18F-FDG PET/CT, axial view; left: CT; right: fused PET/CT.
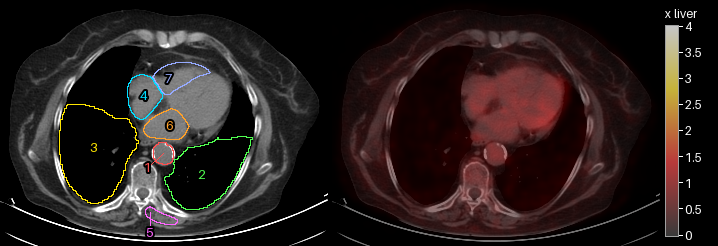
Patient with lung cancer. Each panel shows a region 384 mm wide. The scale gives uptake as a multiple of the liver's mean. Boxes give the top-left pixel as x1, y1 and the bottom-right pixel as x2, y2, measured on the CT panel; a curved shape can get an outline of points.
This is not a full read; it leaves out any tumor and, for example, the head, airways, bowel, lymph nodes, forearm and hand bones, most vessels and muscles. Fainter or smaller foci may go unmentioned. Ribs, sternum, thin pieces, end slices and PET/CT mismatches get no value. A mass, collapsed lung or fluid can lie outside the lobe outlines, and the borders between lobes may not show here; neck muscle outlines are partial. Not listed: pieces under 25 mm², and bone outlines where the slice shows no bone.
Chest.
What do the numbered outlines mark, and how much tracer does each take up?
1: aorta, mean uptake 0.8 times the liver's
2: left lower lobe, mean uptake 0.3 times the liver's
3: right lower lobe, mean uptake 0.2 times the liver's
4: right atrium, mean uptake 0.7 times the liver's
5: left deep back muscles, mean uptake 0.3 times the liver's
6: left atrium, mean uptake 0.7 times the liver's
7: right ventricle, mean uptake 0.6 times the liver's
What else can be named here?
Right middle lobe: x1=67 y1=46 x2=138 y2=117; mean uptake 0.2 times the liver's
Left upper lobe: x1=218 y1=90 x2=253 y2=138; mean uptake 0.2 times the liver's
Myocardium: outline 210,73 221,77 229,86 229,103 214,127 205,131 194,131 192,126 209,120 218,110 222,101 220,86 214,81 207,81 191,94 171,94 192,80; mean uptake 0.7 times the liver's
Left ventricle: x1=169 y1=82 x2=221 y2=126; mean uptake 0.8 times the liver's
Right deep back muscles: x1=108 y1=205 x2=135 y2=219; mean uptake 0.3 times the liver's
Sternum: x1=161 y1=39 x2=174 y2=46
Vertebrae (parts of two levels): x1=126 y1=162 x2=163 y2=210 and x1=136 y1=202 x2=147 y2=209; mean uptake 0.6 times the liver's
Right ribs: x1=83 y1=53 x2=98 y2=69 and x1=63 y1=78 x2=73 y2=95 and x1=54 y1=107 x2=61 y2=128 and x1=54 y1=155 x2=66 y2=190 and outline 127,186 129,187 129,192 118,206 102,211 95,210 117,199
Left ribs: x1=248 y1=87 x2=256 y2=105 and x1=254 y1=117 x2=260 y2=136 and x1=223 y1=157 x2=249 y2=200 and x1=156 y1=189 x2=186 y2=216